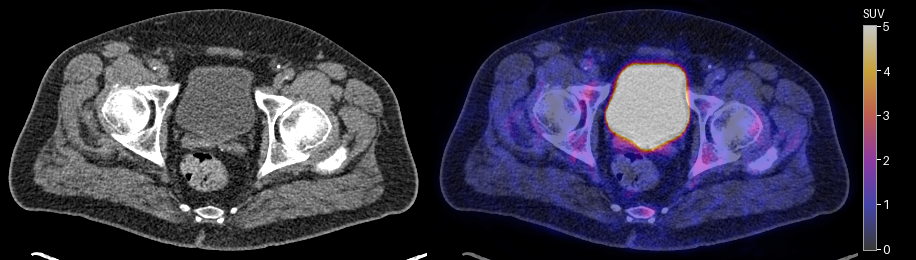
FDG PET/CT, transverse slice; CT on the left, PET fused with CT on the right.
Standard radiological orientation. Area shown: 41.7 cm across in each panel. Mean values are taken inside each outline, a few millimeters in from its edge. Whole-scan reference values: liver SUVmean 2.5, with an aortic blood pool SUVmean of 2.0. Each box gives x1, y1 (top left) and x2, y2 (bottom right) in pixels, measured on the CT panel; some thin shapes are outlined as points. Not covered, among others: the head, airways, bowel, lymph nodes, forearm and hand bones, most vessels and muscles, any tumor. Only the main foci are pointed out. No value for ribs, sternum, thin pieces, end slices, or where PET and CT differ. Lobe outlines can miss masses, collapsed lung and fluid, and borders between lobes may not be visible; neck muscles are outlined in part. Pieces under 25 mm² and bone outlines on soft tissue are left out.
Pelvis.
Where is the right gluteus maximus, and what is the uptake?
At x1=39 y1=149 x2=178 y2=219; SUVmean about 0.6.
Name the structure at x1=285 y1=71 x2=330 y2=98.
Left iliopsoas, SUVmean about 0.7.
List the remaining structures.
Right external iliac or femoral artery: x1=148 y1=59 x2=159 y2=68
Left external iliac or femoral vein: x1=273 y1=74 x2=284 y2=87
Left gluteus maximus: x1=239 y1=166 x2=379 y2=225; SUVmean about 0.7
Left hip bone around the acetabulum: outline 257,89 260,93 290,100 289,110 276,117 273,127 280,140 282,137 307,154 302,161 282,165 262,176 257,173 267,158 270,129 267,114 254,98; SUVmean about 1.3
Right iliopsoas: x1=113 y1=53 x2=152 y2=82; SUVmean about 0.7
Right hip bone around the acetabulum: x1=117 y1=83 x2=179 y2=165; SUVmean about 1.4
Right gluteus medius: x1=59 y1=88 x2=93 y2=150; SUVmean about 0.9
Left femur: x1=280 y1=101 x2=331 y2=154 and x1=315 y1=146 x2=346 y2=172; SUVmean about 0.8
Left external iliac or femoral artery: x1=283 y1=68 x2=295 y2=79
Right external iliac or femoral vein: x1=157 y1=65 x2=167 y2=78
Right femur: x1=102 y1=88 x2=149 y2=134; SUVmean about 0.7
Right gluteus minimus: outline 86,99 99,133 109,140 109,144 94,138 86,130 83,124 83,109
Sacrum: x1=194 y1=206 x2=222 y2=221 and x1=180 y1=205 x2=189 y2=210
Urinary bladder: x1=176 y1=66 x2=254 y2=141; peak over SUV 5, where the scale ends